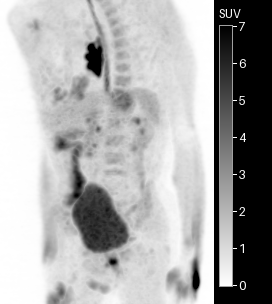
FDG PET of the trunk, maximum intensity projection, seen from 45° left of the front (left anterior oblique), from the shoulders to the upper thighs; darker means more uptake.
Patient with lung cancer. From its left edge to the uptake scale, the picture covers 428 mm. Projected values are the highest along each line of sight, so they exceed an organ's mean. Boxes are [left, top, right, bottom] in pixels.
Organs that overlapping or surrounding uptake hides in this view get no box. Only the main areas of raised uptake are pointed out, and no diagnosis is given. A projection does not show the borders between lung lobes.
| Structure | Location | Uptake |
|---|---|---|
| spleen | [129, 87, 161, 133] | projected value about SUV 1.9 |
| left kidney | [120, 116, 155, 154] | peak SUV 4.5 in this picture |
| right kidney | [74, 119, 106, 163] | peak SUV 5.0 in this picture |
| urinary bladder | [68, 180, 132, 256] | peak SUV 6.5 in this picture |
An area of increased uptake lies in or next to an elbow, forearm or hand, covering [190, 258, 200, 292]; peak above SUV 7, the top of the scale. An area of increased uptake lies in the chest, covering [82, 0, 111, 91]; peak above SUV 7, the top of the scale. Focal uptake over the liver, at [55, 138, 69, 150]: peak SUV 5.9 in this picture. There is a focus of increased uptake in or next to an elbow, forearm or hand (peak SUV 4.5 in this picture), at [58, 288, 64, 295]. There is a focus of increased uptake in the chest, right of the midline (peak SUV 3.8 in this picture), at [71, 75, 88, 90]. There is a focus of increased uptake in the chest, right of the midline (peak SUV 3.6 in this picture), at [53, 86, 67, 99].
Further increased uptake at [67, 164, 85, 205] and [108, 257, 118, 267] (brightest of these: peak above SUV 7, the top of the scale) lies outside the named organs, though on this projection it may overlap them. There is also increased uptake at [71, 155, 77, 164] on this projection (peak SUV 4.7 in this picture).